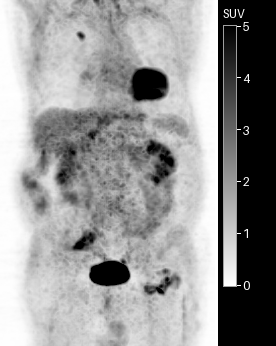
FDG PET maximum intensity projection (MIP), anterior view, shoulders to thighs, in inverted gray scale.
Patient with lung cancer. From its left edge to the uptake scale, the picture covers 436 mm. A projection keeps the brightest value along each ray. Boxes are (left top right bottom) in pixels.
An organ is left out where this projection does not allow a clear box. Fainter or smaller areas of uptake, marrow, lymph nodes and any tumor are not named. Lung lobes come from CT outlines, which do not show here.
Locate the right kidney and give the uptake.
At (55 150 91 204); peak over SUV 5, where the scale ends.
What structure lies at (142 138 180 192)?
Left kidney, peak over SUV 5, where the scale ends.
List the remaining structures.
Spleen: (145 111 191 148); projected value about SUV 1.7
Liver: (31 107 137 174); projected value about SUV 2.7
Urinary bladder: (88 260 131 291); peak over SUV 5, where the scale ends
Heart: (87 65 169 115); peak over SUV 5, where the scale ends
A focus of increased uptake lies over the left femur, at (155 287 164 294); peak over SUV 5, where the scale ends. There is a focus of increased uptake over the liver (peak over SUV 5, where the scale ends), at (88 130 97 139). A focus of increased uptake lies in the right lung field, in or next to the right upper lobe, at (76 31 85 39); peak SUV 4.7 in this picture. A focus of increased uptake lies in the lower neck, right of the midline, at (92 0 100 6); peak SUV 4.0 in this picture. A focus of increased uptake lies in the lower neck, left of the midline, at (111 0 121 18); peak SUV 3.7 in this picture. A focus of increased uptake lies in the lower neck or upper chest, near the midline, at (107 11 116 34); peak SUV 3.2 in this picture.
Further increased uptake at (72 231 95 250) and (57 172 65 184) (brightest of these: peak over SUV 5, where the scale ends) lies outside the named organs, though on this projection it may overlap them. There is also increased uptake at (164 281 171 286) on this projection (peak SUV 4.7 in this picture).